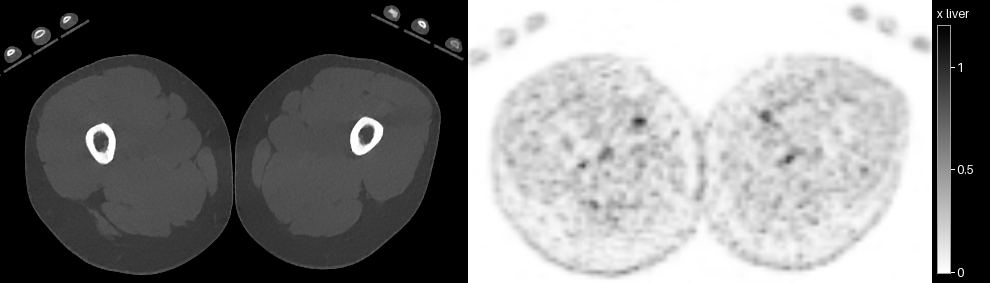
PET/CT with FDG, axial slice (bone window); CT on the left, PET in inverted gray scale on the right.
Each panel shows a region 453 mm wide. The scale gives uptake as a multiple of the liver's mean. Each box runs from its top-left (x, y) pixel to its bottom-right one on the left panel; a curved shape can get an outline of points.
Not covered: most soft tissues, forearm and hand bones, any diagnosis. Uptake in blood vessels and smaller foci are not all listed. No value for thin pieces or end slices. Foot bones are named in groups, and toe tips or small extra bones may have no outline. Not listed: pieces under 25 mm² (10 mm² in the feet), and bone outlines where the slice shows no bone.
The slice passes through the thighs.
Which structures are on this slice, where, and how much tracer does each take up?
Left femur (350, 114) to (385, 155): about 0.1 x liver. The right femur is at (84, 120) to (116, 164), about 0.2 x liver.